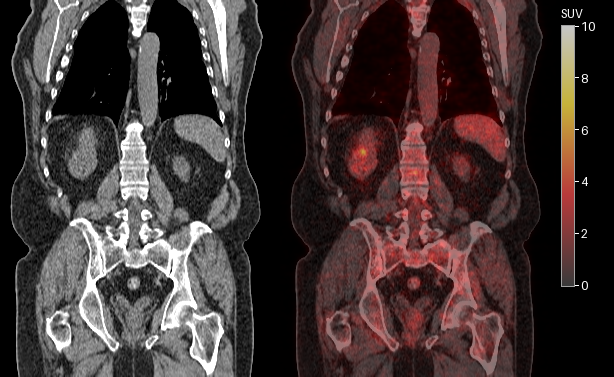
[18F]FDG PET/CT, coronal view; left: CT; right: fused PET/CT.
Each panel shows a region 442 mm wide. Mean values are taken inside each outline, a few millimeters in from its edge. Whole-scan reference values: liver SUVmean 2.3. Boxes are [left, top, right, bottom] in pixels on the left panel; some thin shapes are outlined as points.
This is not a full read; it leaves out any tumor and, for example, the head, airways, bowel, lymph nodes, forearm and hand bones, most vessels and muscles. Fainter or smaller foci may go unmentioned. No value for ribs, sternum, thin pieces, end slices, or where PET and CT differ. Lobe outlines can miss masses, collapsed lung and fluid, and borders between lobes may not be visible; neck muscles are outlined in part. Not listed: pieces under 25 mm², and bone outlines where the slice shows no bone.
The plane lies in the back part of the trunk.
The left kidney is at [173, 156, 188, 181], mean SUV 1.9, below the liver. Right kidney [68, 129, 96, 177]: mean SUV 2.7, above the liver. Lower lobe of the left lung [147, 21, 220, 125]: mean SUV 0.7, well below the liver. Lower lobe of the right lung, [52, 38, 128, 125], mean SUV 0.5, well below the liver. The upper lobe of the left lung is at [149, 0, 201, 59], mean SUV 0.5, well below the liver. Upper lobe of the right lung, [74, 0, 126, 55], mean SUV 0.5, well below the liver. The spleen is at [173, 116, 225, 160], mean SUV 2.6, similar to the liver. Aorta [136, 32, 158, 127]: mean SUV 1.5, below the liver. Right gluteus maximus: [39, 289, 41, 293]. The left gluteus medius is at [194, 234, 231, 308], mean SUV 1.0. The right gluteus medius is at [41, 227, 83, 314], mean SUV 0.7. Left gluteus minimus [188, 264, 207, 308]: mean SUV 1.7. Left psoas muscle [150, 167, 170, 218]: mean SUV 1.2. Left iliacus muscle at [174, 234, 176, 237]. Right psoas muscle, [98, 167, 117, 209], mean SUV 0.8. The left iliac bone and acetabulum are at outline 191,221 201,221 210,229 210,232 204,232 199,239 191,244 185,259 189,290 196,307 183,308 178,313 179,325 161,329 164,309 174,284 169,277 172,260 171,249 173,246 181,249 188,243 188,229, mean SUV 1.7. Left ischiopubic ramus and ischium, [145, 334, 157, 348], mean SUV 1.3. The right iliac bone, acetabulum and ischium are at outline 74,218 87,219 99,236 102,277 95,279 95,290 99,298 105,329 110,337 118,343 114,352 108,348 105,341 97,335 80,314 79,304 87,286 86,276 90,249 82,231 70,224 70,221, mean SUV 1.6. The sacrum is at [100, 236, 170, 275], mean SUV 2.3. Left femur, [175, 304, 222, 374], mean SUV 1.3. Right femur, [46, 311, 70, 352], mean SUV 0.9. Left scapula, outline 207,0 221,0 224,9 225,83 222,74 216,24 213,11, mean SUV 1.1. Right scapula at outline 54,0 57,0 57,3 58,4 59,4 59,5 60,6 61,6 61,7 62,8 64,8 65,7 65,6 68,6 69,5 69,4 72,4 73,3 73,2 73,3 74,4 75,4 76,3 76,0 77,0 78,3 77,4 76,7 76,6 75,5 74,5 73,6 73,7 73,6 72,5 71,5 70,6 70,7 68,7 67,8 64,8 63,9 63,10 62,10 61,11 61,12 58,17 58,25 57,26 57,31 56,32 56,37 54,39 54,42 53,43 53,48 51,51 51,55 50,56 50,61 49,62 49,70 48,71 48,80 46,80 46,71 47,70 47,68 48,67 48,60 49,59 49,54 51,52 51,47 52,46 52,43 54,40 54,34 55,33 55,28 56,27 56,24 57,23 57,17 58,16 58,13 59,12 59,11 58,10 58,8 57,7. The vertebrae (parts of 11 levels) are at [141, 4, 145, 7] and [131, 8, 145, 22] and [132, 21, 144, 35] and [133, 34, 139, 37] and [127, 122, 142, 128] and [122, 129, 143, 143] and [120, 146, 147, 162] and [120, 167, 147, 183] and [121, 188, 147, 198] and [115, 208, 126, 218] and [141, 210, 151, 218] and [106, 221, 128, 237] and [140, 223, 161, 237], mean SUV 2.4. Right ribs: [127, 6, 128, 10] and [82, 11, 87, 20] and [72, 30, 76, 38] and [66, 45, 71, 52] and [61, 56, 67, 67] and [56, 71, 62, 82] and [51, 88, 55, 98] and [46, 111, 50, 121] and [41, 139, 45, 147] and [44, 167, 48, 175] and [58, 188, 61, 196]. The left ribs are at [193, 11, 196, 18] and [200, 28, 203, 35] and [202, 39, 205, 48] and [203, 53, 209, 61] and [207, 68, 212, 76] and [212, 86, 217, 97] and [219, 111, 223, 123] and [225, 139, 229, 147] and [225, 169, 229, 177].
On PET there is increased uptake at [78, 148, 86, 155], in or next to the right kidney (SUV up to 6.1 here).